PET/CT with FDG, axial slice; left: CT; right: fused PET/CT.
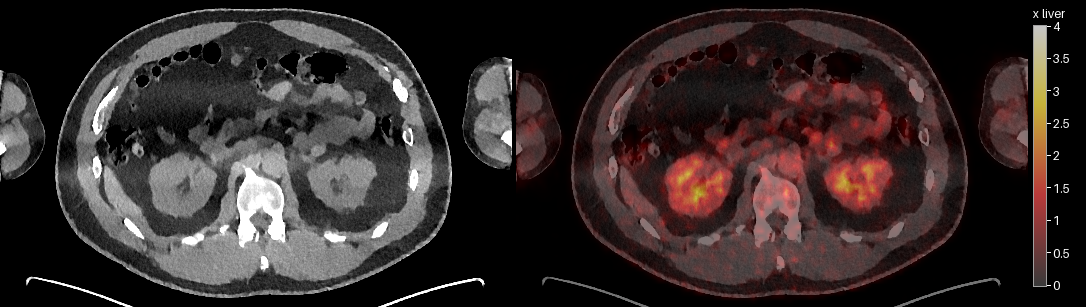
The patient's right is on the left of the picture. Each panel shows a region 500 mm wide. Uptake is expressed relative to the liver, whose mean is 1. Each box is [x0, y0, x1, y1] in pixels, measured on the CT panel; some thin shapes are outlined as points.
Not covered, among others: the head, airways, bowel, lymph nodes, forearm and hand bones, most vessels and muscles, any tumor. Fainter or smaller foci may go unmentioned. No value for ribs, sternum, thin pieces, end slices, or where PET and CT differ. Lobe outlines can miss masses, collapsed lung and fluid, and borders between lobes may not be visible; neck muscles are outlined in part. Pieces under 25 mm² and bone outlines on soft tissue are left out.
Abdominal level.
On this slice:
Left kidney: [307, 155, 378, 208]; about 1.5 x liver
Right kidney: [147, 152, 215, 216]; about 1.5 x liver
Liver: outline 106,169 111,172 120,193 139,211 137,219 143,223 113,205 104,187
Pancreas: [222, 118, 251, 137]; about 0.4 x liver
Aorta: [262, 151, 286, 174]; about 1.0 x liver
IVC: [235, 139, 251, 154]
Left paraspinal muscles: [271, 232, 356, 277]; about 0.2 x liver
Right paraspinal muscles: [163, 236, 257, 280]; about 0.2 x liver
Left psoas muscle: [289, 193, 294, 212]
Right psoas muscle: [221, 190, 234, 219]
Left humerus: [504, 135, 511, 145]
Vertebrae (parts of two levels): outline 250,174 277,183 283,195 281,217 288,224 300,224 301,230 288,228 284,240 281,240 269,231 272,215 258,210 248,218 255,230 246,234 241,245 234,231 219,233 222,226 234,226 238,222 241,216 238,192 and [247, 232, 251, 239]; about 0.8 x liver
Right ribs: [92, 113, 99, 132] and [94, 156, 100, 177] and [124, 218, 143, 239] and [183, 233, 203, 243]
Left ribs: [403, 129, 413, 145] and [411, 170, 416, 189] and [372, 223, 387, 237] and [324, 232, 345, 241]
On PET there is increased uptake at [320, 172, 344, 191] and [347, 165, 356, 178], in or next to the left kidney (brightest of these: up to 2.7 x liver). On PET there is increased uptake at [162, 170, 175, 184] and [174, 185, 189, 203], in or next to the right kidney (brightest of these: up to 3.1 x liver).